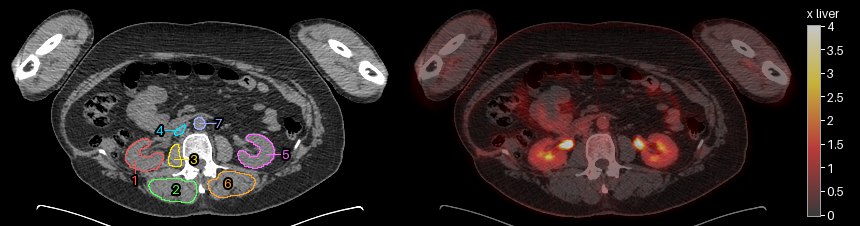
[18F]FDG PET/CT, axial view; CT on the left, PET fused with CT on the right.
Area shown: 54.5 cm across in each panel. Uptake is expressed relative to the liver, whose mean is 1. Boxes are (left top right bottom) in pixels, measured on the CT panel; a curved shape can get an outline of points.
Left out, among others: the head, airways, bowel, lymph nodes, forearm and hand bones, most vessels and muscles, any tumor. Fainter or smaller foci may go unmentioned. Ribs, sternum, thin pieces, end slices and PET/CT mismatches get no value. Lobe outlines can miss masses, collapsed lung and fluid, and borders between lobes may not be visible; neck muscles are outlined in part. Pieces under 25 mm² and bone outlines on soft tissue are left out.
The slice passes through the abdomen.
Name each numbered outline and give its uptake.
1: right kidney, mean uptake 1.3 times the liver's
2: right deep back muscles, mean uptake 0.2 times the liver's
3: right psoas, mean uptake 0.2 times the liver's
4: inferior vena cava
5: left kidney, mean uptake 1.3 times the liver's
6: left deep back muscles, mean uptake 0.1 times the liver's
7: aorta, mean uptake 0.8 times the liver's
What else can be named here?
Left psoas: (215 136 230 161); mean uptake 0.1 times the liver's
Vertebrae (parts of two levels): outline 193,134 205,135 210,145 210,156 213,162 217,166 227,168 217,167 215,177 211,176 206,169 206,160 199,157 191,162 191,166 197,170 194,169 191,172 190,178 186,179 182,173 174,176 173,174 179,173 185,167 183,144 185,138 and (204 171 209 176) and (192 172 196 178) and (199 185 204 192); mean uptake 0.5 times the liver's
Right rib: (100 150 104 154)
Increased uptake in or close to the left kidney lies at (230 138 241 149) and (254 142 261 150); highest among them: peak above 4 times the liver's mean, the top of the scale. Increased uptake in or close to the right kidney lies at (136 152 150 159) and (156 140 170 149); brightest of these: peak above 4 times the liver's mean, the top of the scale.